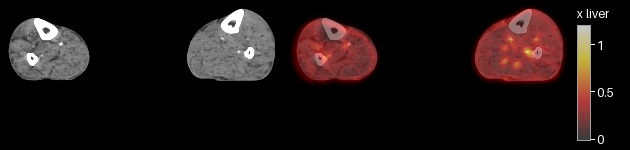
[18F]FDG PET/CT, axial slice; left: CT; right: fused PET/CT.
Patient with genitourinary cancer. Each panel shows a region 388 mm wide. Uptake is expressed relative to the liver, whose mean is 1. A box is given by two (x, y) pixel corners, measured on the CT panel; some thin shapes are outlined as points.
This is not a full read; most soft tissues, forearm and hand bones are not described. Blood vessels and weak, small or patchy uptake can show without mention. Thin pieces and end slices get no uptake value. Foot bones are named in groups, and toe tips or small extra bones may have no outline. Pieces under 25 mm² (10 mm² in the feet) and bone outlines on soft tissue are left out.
The slice passes through the lower legs.
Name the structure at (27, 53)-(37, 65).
Right fibula, mean uptake 0.3 times the liver's.
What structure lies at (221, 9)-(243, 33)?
Left tibia, mean uptake 0.1 times the liver's.
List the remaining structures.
Right tibia: (34, 18)-(57, 39); mean uptake 0.2 times the liver's
Left fibula: (244, 47)-(253, 58)